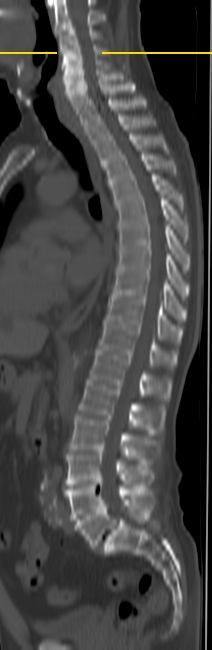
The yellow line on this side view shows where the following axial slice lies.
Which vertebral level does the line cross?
Level: C4.
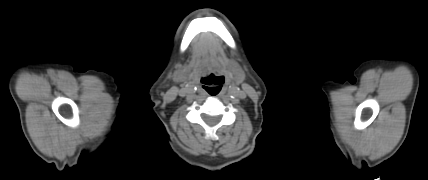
Axial CT, soft-tissue window.
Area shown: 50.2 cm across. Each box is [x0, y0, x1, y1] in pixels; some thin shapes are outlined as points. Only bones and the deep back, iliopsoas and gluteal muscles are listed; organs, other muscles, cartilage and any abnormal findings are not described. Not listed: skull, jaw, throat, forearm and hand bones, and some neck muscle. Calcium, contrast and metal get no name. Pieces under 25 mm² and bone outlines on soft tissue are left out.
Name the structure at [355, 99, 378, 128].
Left humerus.
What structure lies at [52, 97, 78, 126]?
Right humerus.
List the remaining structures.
C4 vertebra: [187, 98, 236, 139]